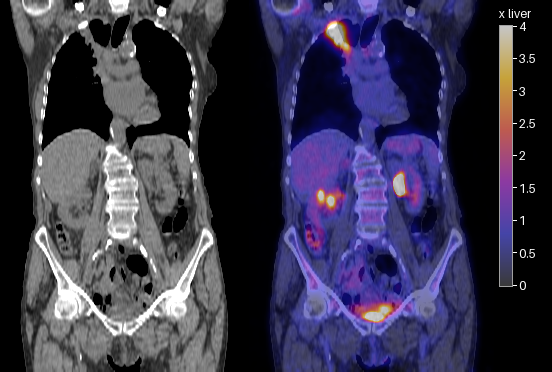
18F-FDG PET/CT, coronal slice; left: CT; right: fused PET/CT.
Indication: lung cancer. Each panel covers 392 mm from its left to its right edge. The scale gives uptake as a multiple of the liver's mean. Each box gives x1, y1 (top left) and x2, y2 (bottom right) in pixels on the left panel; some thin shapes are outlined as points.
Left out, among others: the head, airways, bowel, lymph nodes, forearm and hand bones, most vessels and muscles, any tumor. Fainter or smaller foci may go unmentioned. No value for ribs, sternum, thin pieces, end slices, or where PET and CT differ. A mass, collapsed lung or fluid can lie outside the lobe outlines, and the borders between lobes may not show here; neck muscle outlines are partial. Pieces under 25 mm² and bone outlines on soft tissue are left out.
The plane lies in the middle of the trunk.
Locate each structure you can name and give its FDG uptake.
[{"structure": "right adrenal gland", "location": "x1=90 y1=163 x2=93 y2=177 and x1=96 y1=159 x2=98 y2=162"}, {"structure": "urinary bladder", "location": "x1=108 y1=303 x2=142 y2=321", "uptake": "peak over 4 x liver, where the scale ends"}, {"structure": "left kidney", "location": "x1=137 y1=159 x2=177 y2=215"}, {"structure": "right kidney", "location": "x1=57 y1=188 x2=91 y2=227"}, {"structure": "liver", "location": "x1=42 y1=128 x2=100 y2=202", "uptake": "mean uptake on this slice 1.1 times the whole liver's mean"}, {"structure": "left lower lobe", "location": "x1=127 y1=109 x2=188 y2=146", "uptake": "mean uptake 0.3 times the liver's"}, {"structure": "right lower lobe", "location": "x1=42 y1=94 x2=110 y2=146", "uptake": "mean uptake 0.3 times the liver's"}, {"structure": "right middle lobe", "location": "x1=47 y1=69 x2=101 y2=112", "uptake": "mean uptake 0.3 times the liver's"}, {"structure": "left upper lobe", "location": "x1=133 y1=22 x2=191 y2=115", "uptake": "mean uptake 0.2 times the liver's"}, {"structure": "right upper lobe", "location": "x1=52 y1=34 x2=95 y2=71 and x1=95 y1=19 x2=109 y2=43", "uptake": "mean uptake 0.3 times the liver's"}, {"structure": "pancreas", "location": "x1=161 y1=163 x2=168 y2=168"}, {"structure": "spleen", "location": "x1=173 y1=138 x2=188 y2=177 and x1=163 y1=134 x2=169 y2=137", "uptake": "mean uptake 0.8 times the liver's"}, {"structure": "stomach", "location": "x1=136 y1=134 x2=169 y2=155", "uptake": "mean uptake 1.1 times the liver's"}, {"structure": "myocardium", "location": "x1=134 y1=97 x2=161 y2=124"}, {"structure": "left atrium", "location": "x1=105 y1=81 x2=144 y2=115", "uptake": "mean uptake 0.8 times the liver's"}, {"structure": "left ventricle", "location": "x1=138 y1=100 x2=147 y2=115"}, {"structure": "aorta", "location": "x1=110 y1=116 x2=126 y2=143 and x1=119 y1=44 x2=134 y2=55", "uptake": "mean uptake 0.7 times the liver's"}, {"structure": "left iliac artery", "location": "x1=132 y1=238 x2=145 y2=255 and x1=150 y1=259 x2=158 y2=280"}, {"structure": "right iliac artery", "location": "outline 108,241 113,241 113,246 108,246 107,249 102,249 99,255 96,256 96,262 92,262 93,256 95,255 97,250 99,250 100,247 103,246 103,244 107,244"}, {"structure": "left iliac vein", "location": "x1=121 y1=238 x2=131 y2=246"}, {"structure": "left external iliac or femoral vein", "location": "x1=156 y1=281 x2=160 y2=293"}, {"structure": "right iliac vein", "location": "x1=102 y1=231 x2=109 y2=243"}, {"structure": "right external iliac vein", "location": "x1=86 y1=269 x2=92 y2=283"}, {"structure": "pulmonary artery", "location": "x1=108 y1=59 x2=138 y2=77", "uptake": "mean uptake 0.8 times the liver's"}, {"structure": "left gluteus medius", "location": "x1=206 y1=247 x2=218 y2=296", "uptake": "mean uptake 0.4 times the liver's"}, {"structure": "right gluteus medius", "location": "x1=27 y1=247 x2=41 y2=299", "uptake": "mean uptake 0.4 times the liver's"}, {"structure": "left gluteus minimus", "location": "x1=194 y1=256 x2=207 y2=302", "uptake": "mean uptake 0.4 times the liver's"}, {"structure": "right gluteus minimus", "location": "x1=39 y1=253 x2=52 y2=302", "uptake": "mean uptake 0.4 times the liver's"}, {"structure": "left iliopsoas", "location": "outline 140,181 169,266 176,263 177,259 183,259 198,238 195,255 169,290 163,290 160,287 156,266 151,262 141,237 140,200 138,196 and x1=179 y1=313 x2=196 y2=337", "uptake": "mean uptake 0.5 times the liver's"}, {"structure": "right iliopsoas", "location": "outline 98,184 100,184 102,191 104,213 101,237 95,252 91,256 89,265 85,269 84,283 82,287 76,287 76,284 73,283 69,275 57,262 51,247 55,247 59,255 63,256 64,259 74,259 75,263 79,262 83,231 91,212 and x1=53 y1=322 x2=68 y2=337", "uptake": "mean uptake 0.5 times the liver's"}, {"structure": "left ilium, acetabulum and pubic bone", "location": "outline 203,228 207,228 213,243 207,246 199,256 187,296 176,296 172,300 168,315 149,315 132,333 124,333 124,322 131,322 132,319 142,316 161,294 164,294 165,291 172,291 173,288 177,287 178,281 197,252", "uptake": "mean uptake 0.8 times the liver's"}, {"structure": "right ilium, acetabulum and pubic bone", "location": "outline 39,228 45,228 49,249 60,268 68,275 71,283 76,284 76,287 80,288 89,297 99,313 107,316 108,319 112,319 113,322 120,322 120,333 112,333 94,312 91,312 90,315 80,315 76,302 73,302 72,299 67,299 66,296 60,296 58,293 58,281 48,256 35,240", "uptake": "mean uptake 0.9 times the liver's"}, {"structure": "left clavicle", "location": "x1=158 y1=9 x2=164 y2=15"}, {"structure": "right clavicle", "location": "x1=76 y1=3 x2=82 y2=12"}, {"structure": "left femur", "location": "x1=170 y1=300 x2=185 y2=318"}, {"structure": "right femur", "location": "x1=54 y1=294 x2=77 y2=318", "uptake": "mean uptake 0.4 times the liver's"}, {"structure": "right humerus", "location": "x1=23 y1=0 x2=52 y2=15", "uptake": "mean uptake 0.3 times the liver's"}, {"structure": "vertebrae (parts of five levels)", "location": "x1=109 y1=0 x2=128 y2=12 and x1=104 y1=147 x2=126 y2=165 and x1=105 y1=166 x2=134 y2=187 and x1=108 y1=188 x2=137 y2=202 and x1=108 y1=206 x2=136 y2=227", "uptake": "mean uptake 1.1 times the liver's"}, {"structure": "right ribs", "location": "x1=79 y1=22 x2=86 y2=27 and x1=63 y1=38 x2=67 y2=43 and x1=52 y1=56 x2=55 y2=62 and x1=47 y1=72 x2=49 y2=80 and x1=44 y1=88 x2=47 y2=93 and x1=43 y1=97 x2=46 y2=105 and x1=41 y1=109 x2=44 y2=118 and x1=39 y1=134 x2=41 y2=143 and x1=38 y1=156 x2=41 y2=165 and x1=37 y1=178 x2=39 y2=183"}, {"structure": "left ribs", "location": "x1=156 y1=25 x2=163 y2=30 and x1=173 y1=34 x2=177 y2=40 and x1=186 y1=53 x2=190 y2=58 and x1=192 y1=66 x2=194 y2=74 and x1=192 y1=81 x2=196 y2=87 and x1=189 y1=91 x2=193 y2=99 and x1=188 y1=106 x2=191 y2=118 and x1=189 y1=131 x2=191 y2=140 and x1=189 y1=150 x2=193 y2=162 and x1=193 y1=172 x2=196 y2=177"}]
On PET there is increased uptake at x1=143 y1=172 x2=159 y2=196 and x1=165 y1=194 x2=166 y2=199, in or next to the left kidney (highest among them: peak over 4 x liver, where the scale ends). On PET there is increased uptake at x1=67 y1=188 x2=94 y2=208, in or next to the right kidney (peak over 4 x liver, where the scale ends).
An area of increased uptake lies in the chest, right of the midline, next to the right upper lobe, covering x1=73 y1=19 x2=103 y2=62; peak over 4 x liver, where the scale ends. There is a focus of increased uptake in the right arm or shoulder (peak uptake 1.6 times the liver's mean), at x1=45 y1=9 x2=51 y2=15.
There is increased uptake outside the named organs at x1=65 y1=244 x2=68 y2=246 (peak uptake 2.2 times the liver's mean).